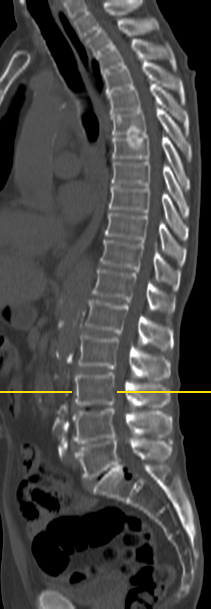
The yellow line on this side view shows where the following axial slice lies.
The slice is at L3.
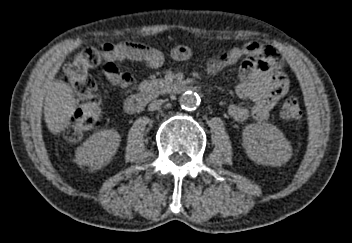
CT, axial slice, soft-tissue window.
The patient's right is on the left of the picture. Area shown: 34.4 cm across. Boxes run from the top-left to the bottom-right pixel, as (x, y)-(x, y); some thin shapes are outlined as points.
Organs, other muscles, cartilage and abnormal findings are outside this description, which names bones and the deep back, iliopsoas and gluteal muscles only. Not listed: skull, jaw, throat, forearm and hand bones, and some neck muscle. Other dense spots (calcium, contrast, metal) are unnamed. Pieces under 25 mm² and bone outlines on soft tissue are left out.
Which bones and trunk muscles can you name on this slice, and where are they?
Labeled structures:
- L3 vertebra: outline (174, 116) (189, 116) (199, 124) (205, 133) (200, 160) (222, 178) (217, 179) (206, 169) (200, 169) (196, 175) (187, 172) (180, 181) (177, 211) (172, 211) (170, 206) (174, 200) (175, 176) (171, 171) (161, 172) (152, 165) (160, 155) (158, 129)
- Left deep back muscles: (184, 180)-(246, 219)
- Right deep back muscles: (104, 175)-(169, 217)
- Left psoas: (209, 119)-(231, 166)
- Right psoas: (126, 119)-(146, 160)